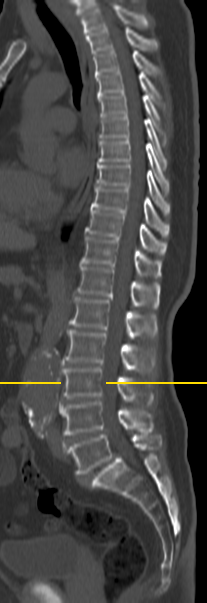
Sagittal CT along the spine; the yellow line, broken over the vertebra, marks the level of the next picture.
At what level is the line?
Level: L3.
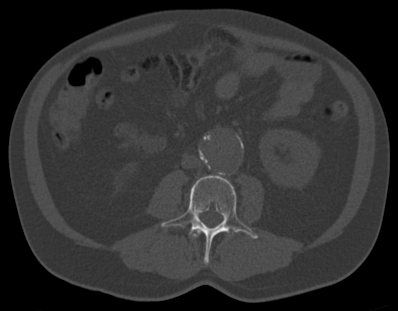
Transverse CT slice, bone window.
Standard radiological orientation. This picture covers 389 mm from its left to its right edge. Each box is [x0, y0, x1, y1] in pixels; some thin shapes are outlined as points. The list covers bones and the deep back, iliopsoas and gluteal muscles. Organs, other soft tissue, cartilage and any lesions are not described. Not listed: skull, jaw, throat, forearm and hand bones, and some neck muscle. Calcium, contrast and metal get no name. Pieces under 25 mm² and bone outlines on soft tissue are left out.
| Structure | Location |
|---|---|
| L3 vertebra | outline 207,175 219,175 228,181 236,194 237,219 257,237 232,228 220,231 212,237 208,262 204,262 206,235 203,231 192,230 189,222 183,227 161,225 186,213 190,189 |
| left deep back muscles | [215, 237, 285, 277] |
| right deep back muscles | [126, 231, 202, 276] |
| left psoas | [240, 175, 262, 222] |
| right psoas | [150, 172, 183, 216] |